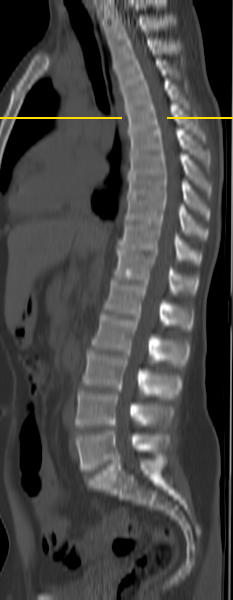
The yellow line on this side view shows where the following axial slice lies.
The line crosses the T6 vertebral body.
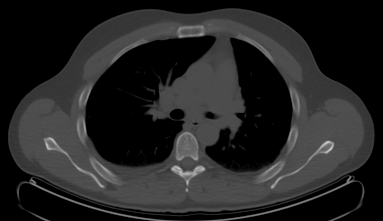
Axial CT, bone window.
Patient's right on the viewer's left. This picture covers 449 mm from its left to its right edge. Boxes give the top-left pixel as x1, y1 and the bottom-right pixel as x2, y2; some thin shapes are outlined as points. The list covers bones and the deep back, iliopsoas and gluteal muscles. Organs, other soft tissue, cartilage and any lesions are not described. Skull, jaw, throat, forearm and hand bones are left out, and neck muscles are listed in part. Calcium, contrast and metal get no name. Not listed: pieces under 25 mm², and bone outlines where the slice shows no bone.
T6 vertebra: x1=176 y1=132 x2=197 y2=160 and x1=171 y1=167 x2=204 y2=184. Part of T7 at x1=174 y1=166 x2=181 y2=171 and x1=194 y1=166 x2=200 y2=170. Left 3rd rib: x1=239 y1=35 x2=272 y2=61. Left 4th rib at x1=290 y1=88 x2=299 y2=114. Left 5th rib at x1=287 y1=128 x2=297 y2=151. Left 6th rib: x1=256 y1=161 x2=283 y2=182. Right 3rd rib: x1=111 y1=39 x2=144 y2=63. Right 4th rib at x1=79 y1=85 x2=90 y2=105. The right 5th rib is at x1=78 y1=119 x2=85 y2=143. The right 6th rib is at outline 93,158 115,176 117,183 105,179 97,172 90,161. Sternum: x1=177 y1=25 x2=204 y2=37. Left scapula at outline 328,140 333,143 330,151 315,154 299,170 282,177 271,187 278,177 291,173 302,166 322,143. The right scapula is at outline 46,137 51,137 77,166 92,173 102,187 90,175 79,170 64,153 47,149 44,142. Left deep back muscles: x1=191 y1=175 x2=223 y2=194. Right deep back muscles at x1=150 y1=175 x2=183 y2=196.